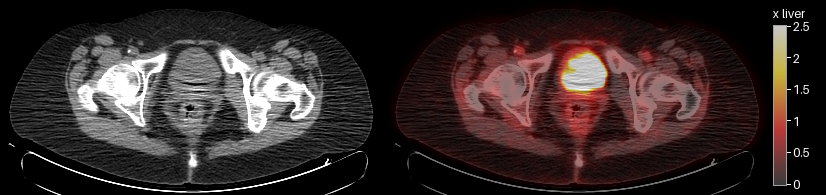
[18F]FDG PET/CT, axial slice; left: CT; right: fused PET/CT.
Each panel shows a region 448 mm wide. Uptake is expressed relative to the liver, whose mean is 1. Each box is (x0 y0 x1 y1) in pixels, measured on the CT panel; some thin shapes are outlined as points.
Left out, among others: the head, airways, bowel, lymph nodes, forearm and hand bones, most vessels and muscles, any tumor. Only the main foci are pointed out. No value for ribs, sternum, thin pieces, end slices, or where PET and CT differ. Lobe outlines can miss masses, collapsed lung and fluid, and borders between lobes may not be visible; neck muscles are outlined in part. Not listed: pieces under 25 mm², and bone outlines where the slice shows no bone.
Pelvis.
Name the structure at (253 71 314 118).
Left femur, mean uptake 0.2 times the liver's.
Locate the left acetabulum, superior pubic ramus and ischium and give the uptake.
Outline 224,50 228,50 248,66 251,75 250,93 259,95 270,105 265,124 258,132 247,126 248,114 242,77 226,70 222,57; mean uptake 0.4 times the liver's.
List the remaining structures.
Left iliopsoas: (270 56 292 75); mean uptake 0.2 times the liver's
Right femur: (78 63 140 110); mean uptake 0.3 times the liver's
Right femoral vein: (132 48 138 54)
Right iliopsoas: (101 48 122 61); mean uptake 0.4 times the liver's
Urinary bladder: (171 49 220 89); peak over 2.5 x liver, where the scale ends
Right femoral artery: (128 47 133 52)
Right gluteus medius: (70 78 78 94)
Left femoral vein: (252 52 258 58)
Right gluteus maximus: outline 78,109 160,142 169,151 164,155 147,153 90,135 76,120 75,113; mean uptake 0.3 times the liver's
Right acetabulum, superior pubic ramus and ischium: outline 162,54 165,55 165,60 161,69 153,73 146,83 141,108 144,124 141,126 122,111 115,101 132,93 138,85 140,76 134,70 132,61 151,59; mean uptake 0.4 times the liver's
Coccyx or lowest sacrum: (189 155 195 166)
Left gluteus maximus: (210 121 308 157); mean uptake 0.3 times the liver's
Left femoral artery: (259 52 264 58)